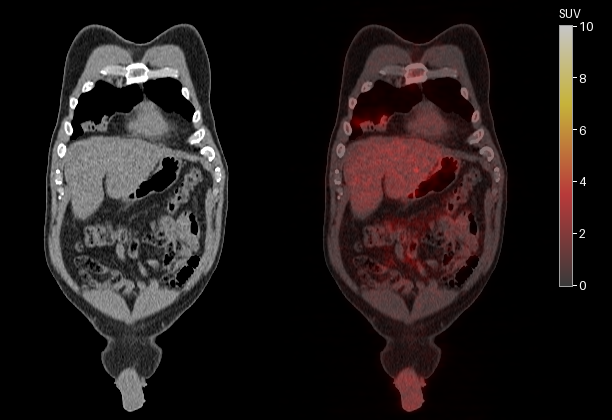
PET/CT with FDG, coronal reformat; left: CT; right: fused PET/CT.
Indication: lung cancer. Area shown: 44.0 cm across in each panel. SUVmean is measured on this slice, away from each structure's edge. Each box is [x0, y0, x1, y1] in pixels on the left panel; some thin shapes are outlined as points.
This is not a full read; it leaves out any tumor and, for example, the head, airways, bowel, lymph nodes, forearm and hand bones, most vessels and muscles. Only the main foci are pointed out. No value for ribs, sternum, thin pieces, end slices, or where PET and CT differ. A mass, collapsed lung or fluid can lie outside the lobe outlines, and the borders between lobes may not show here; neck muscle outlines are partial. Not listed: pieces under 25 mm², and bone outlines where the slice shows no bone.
The plane lies in the front part of the trunk.
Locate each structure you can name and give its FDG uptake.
[{"structure": "liver", "location": "[63, 135, 171, 218]", "uptake": "SUVmean 1.9"}, {"structure": "right middle lobe", "location": "outline 79,97 120,99 124,103 132,103 137,99 139,100 132,104 128,110 113,110 110,115 105,115 103,111 101,115 98,113 98,121 95,121 93,117 85,117 77,121 76,126 81,129 81,132 79,130 78,134 71,138 74,130 72,125 74,111", "uptake": "SUVmean 0.6"}, {"structure": "left upper lobe", "location": "[144, 79, 194, 119]", "uptake": "SUVmean 0.4"}, {"structure": "right upper lobe", "location": "[80, 81, 141, 102]"}, {"structure": "stomach", "location": "[121, 154, 181, 200]", "uptake": "SUVmean 1.5"}, {"structure": "right ventricle", "location": "[131, 103, 171, 134]", "uptake": "SUVmean 1.3"}, {"structure": "sternum", "location": "[125, 62, 148, 83]"}, {"structure": "right ribs", "location": "[82, 82, 87, 91] and [70, 99, 76, 108] and [64, 122, 71, 134] and [58, 142, 64, 155]"}, {"structure": "left ribs", "location": "[182, 88, 188, 98] and [193, 111, 200, 121] and [196, 129, 203, 141] and [204, 146, 214, 155]"}]
There is a focus of increased uptake in the chest, right of the midline, next to the right middle lobe (peak SUV 2.9 in this picture), at [101, 116, 106, 123]. A focus of increased uptake lies in the right lung field, in or next to the right middle lobe, at [76, 120, 86, 125]; peak SUV 2.8 in this picture.